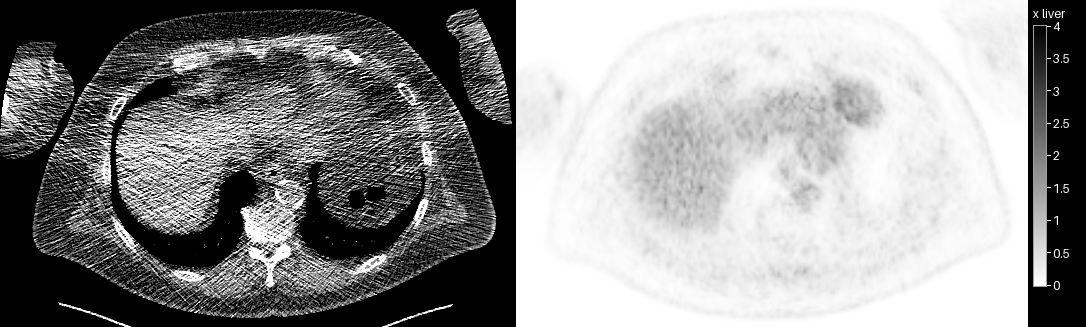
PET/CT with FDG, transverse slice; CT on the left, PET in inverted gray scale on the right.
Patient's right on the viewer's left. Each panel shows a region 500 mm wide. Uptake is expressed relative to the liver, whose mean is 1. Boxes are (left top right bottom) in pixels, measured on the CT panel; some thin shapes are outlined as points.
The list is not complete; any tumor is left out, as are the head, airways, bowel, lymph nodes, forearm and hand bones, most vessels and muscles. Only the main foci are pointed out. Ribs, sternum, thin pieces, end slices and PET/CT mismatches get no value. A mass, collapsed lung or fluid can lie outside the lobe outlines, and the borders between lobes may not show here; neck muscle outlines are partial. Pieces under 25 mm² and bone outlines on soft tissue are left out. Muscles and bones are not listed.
Level of the lung bases and upper abdomen.
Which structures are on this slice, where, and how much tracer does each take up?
Liver, (118 104 244 229), here 1.0 times the whole liver's mean. The left lower lobe is at outline 318,165 321,167 321,195 327,209 351,225 377,225 389,219 416,194 418,176 421,179 420,197 409,220 383,249 350,260 325,258 310,249 299,233 299,225 307,210 308,173, mean uptake 0.2 times the liver's. The right lower lobe is at outline 121,118 125,121 115,142 115,172 123,201 129,212 143,224 170,233 198,230 212,217 219,184 242,171 251,176 255,192 251,201 240,210 240,233 223,260 209,267 176,266 156,258 127,232 113,204 110,164 113,128, mean uptake 0.2 times the liver's. The right middle lobe is at (129 81 177 111). Myocardium, outline 343,88 358,95 362,103 361,114 333,131 316,156 302,159 299,149 328,117 329,103, mean uptake 1.0 times the liver's. Right ventricle outline 329,83 342,88 319,115 319,120 298,133 280,133 277,126 304,111 317,89: mean uptake 1.5 times the liver's. The aorta is at (275 181 304 209), mean uptake 0.8 times the liver's. Inferior vena cava (226 144 251 164): mean uptake 0.6 times the liver's.